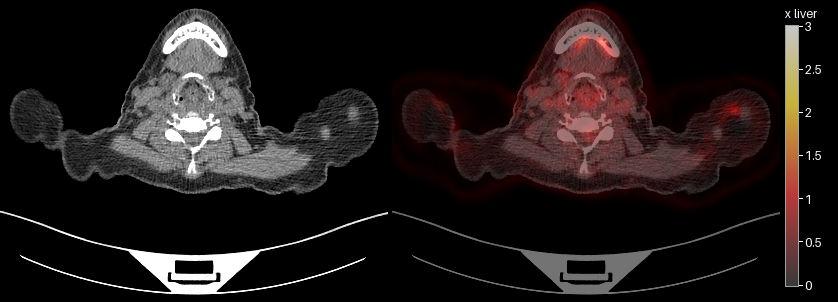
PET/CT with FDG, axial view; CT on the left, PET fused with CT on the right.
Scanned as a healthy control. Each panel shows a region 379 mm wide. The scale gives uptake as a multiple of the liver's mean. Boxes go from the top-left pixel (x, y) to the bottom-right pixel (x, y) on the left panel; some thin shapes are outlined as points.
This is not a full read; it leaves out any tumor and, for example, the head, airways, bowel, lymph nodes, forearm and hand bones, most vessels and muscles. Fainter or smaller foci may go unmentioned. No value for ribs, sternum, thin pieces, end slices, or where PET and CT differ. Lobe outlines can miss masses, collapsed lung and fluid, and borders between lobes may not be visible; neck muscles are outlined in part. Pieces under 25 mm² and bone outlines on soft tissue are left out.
Level of the middle cervical spine.
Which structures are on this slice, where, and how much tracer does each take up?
Structures:
Left paraspinal muscles (part): (199, 144) to (226, 168); about 0.3 x liver
Right paraspinal muscles (part): (159, 144) to (181, 165); about 0.3 x liver
Cervical vertebrae (parts of two levels): (167, 113) to (218, 131) and (190, 127) to (220, 154) and (166, 130) to (177, 140) and (169, 130) to (181, 139) and (189, 158) to (194, 172)